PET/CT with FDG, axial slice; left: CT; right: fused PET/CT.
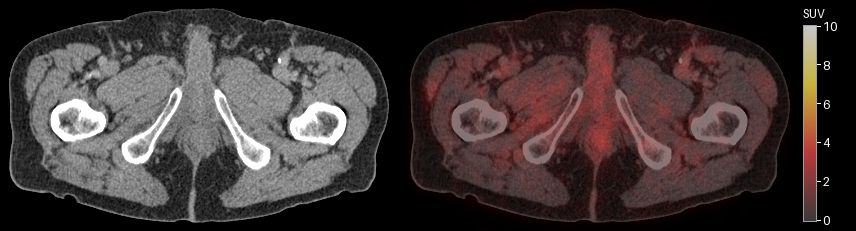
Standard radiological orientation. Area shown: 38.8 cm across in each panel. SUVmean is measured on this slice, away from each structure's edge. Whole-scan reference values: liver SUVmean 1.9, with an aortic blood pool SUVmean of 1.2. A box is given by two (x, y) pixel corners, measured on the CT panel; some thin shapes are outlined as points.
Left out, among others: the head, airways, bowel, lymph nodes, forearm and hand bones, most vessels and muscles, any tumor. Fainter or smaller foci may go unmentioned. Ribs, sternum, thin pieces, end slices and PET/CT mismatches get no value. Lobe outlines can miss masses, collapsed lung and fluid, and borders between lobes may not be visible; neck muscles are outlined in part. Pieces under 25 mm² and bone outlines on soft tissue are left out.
The slice passes through the pelvis.
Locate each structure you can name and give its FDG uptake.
| Structure | Location | Uptake |
|---|---|---|
| left gluteus maximus | (225, 154)-(344, 207) | SUVmean 0.6 |
| right gluteus maximus | (48, 153)-(164, 204) | SUVmean 0.7 |
| left inferior pubic (ischiopubic) ramus and ischium | outline (214, 90) (221, 91) (242, 132) (269, 148) (269, 160) (264, 166) (253, 169) (240, 157) (236, 142) (217, 109) | SUVmean 1.1 |
| right inferior pubic (ischiopubic) ramus and ischium | outline (176, 88) (181, 90) (181, 97) (158, 134) (149, 157) (142, 163) (126, 160) (122, 145) (156, 123) | SUVmean 0.9 |
| left femur | (290, 102)-(345, 144) | SUVmean 0.6 |
| right femur | (51, 99)-(105, 141) | SUVmean 0.7 |